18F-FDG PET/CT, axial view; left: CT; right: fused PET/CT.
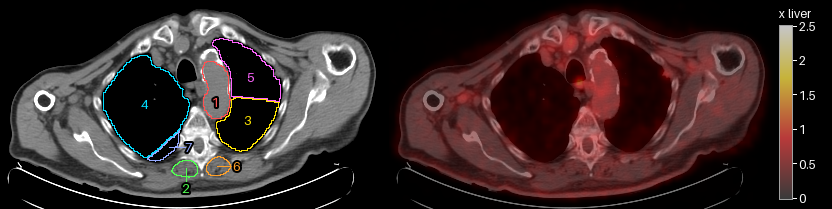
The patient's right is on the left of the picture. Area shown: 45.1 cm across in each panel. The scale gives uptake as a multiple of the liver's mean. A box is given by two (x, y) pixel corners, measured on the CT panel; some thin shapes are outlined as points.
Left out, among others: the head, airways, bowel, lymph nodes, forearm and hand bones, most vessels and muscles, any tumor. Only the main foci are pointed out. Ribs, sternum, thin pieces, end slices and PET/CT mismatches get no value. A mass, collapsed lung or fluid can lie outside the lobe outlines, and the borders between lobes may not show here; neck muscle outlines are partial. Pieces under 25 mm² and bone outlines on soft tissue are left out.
Chest.
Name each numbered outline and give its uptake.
1: aorta, mean uptake 0.7 times the liver's
2: right deep back muscles, mean uptake 0.3 times the liver's
3: left lower lobe, mean uptake 0.2 times the liver's
4: right upper lobe, mean uptake 0.2 times the liver's
5: left upper lobe, mean uptake 0.2 times the liver's
6: left deep back muscles, mean uptake 0.4 times the liver's
7: right lower lobe
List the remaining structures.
Left clavicle: (199, 16)-(220, 34)
Right clavicle: (153, 25)-(172, 42); mean uptake 0.5 times the liver's
Left humerus: (323, 44)-(355, 74); mean uptake 0.1 times the liver's
Right humerus: (34, 90)-(54, 110); mean uptake 0.1 times the liver's
Left scapula: outline (320, 72) (328, 84) (323, 98) (309, 105) (302, 128) (292, 135) (282, 148) (266, 157) (267, 153) (278, 148) (303, 120) (309, 94) (323, 81)
Right scapula: outline (83, 132) (88, 135) (93, 148) (100, 156) (115, 162) (128, 171) (138, 172) (141, 175) (130, 174) (112, 162) (100, 158) (88, 142) (81, 142) (75, 137) (75, 135)
Sternum: (193, 15)-(199, 22) and (169, 20)-(176, 27)
Vertebrae (parts of two levels): (183, 109)-(210, 135) and (179, 135)-(217, 168); mean uptake 0.6 times the liver's
Right ribs: (131, 40)-(149, 55) and (103, 72)-(113, 84) and (94, 97)-(100, 109) and (102, 119)-(110, 134) and (178, 135)-(184, 148) and (120, 146)-(134, 159)
Left ribs: (222, 28)-(244, 43) and (262, 54)-(274, 64) and (283, 79)-(288, 90) and (279, 101)-(285, 115) and (264, 127)-(276, 142) and (210, 133)-(220, 145)